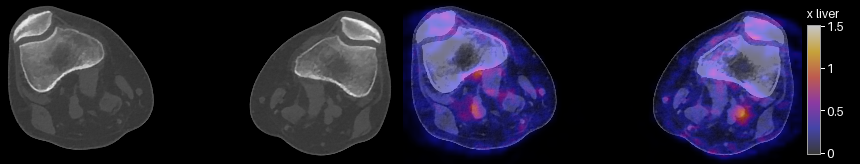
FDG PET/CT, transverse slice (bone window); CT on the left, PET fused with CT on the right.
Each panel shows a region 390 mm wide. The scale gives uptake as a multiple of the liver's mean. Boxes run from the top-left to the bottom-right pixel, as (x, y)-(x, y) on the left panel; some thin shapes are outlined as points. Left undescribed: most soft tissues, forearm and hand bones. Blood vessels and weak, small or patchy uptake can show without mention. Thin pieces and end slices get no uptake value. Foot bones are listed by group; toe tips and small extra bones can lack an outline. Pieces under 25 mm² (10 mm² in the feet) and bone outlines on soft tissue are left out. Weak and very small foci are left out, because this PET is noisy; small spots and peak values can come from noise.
At or near the knees.
Structures:
Left femur: (293, 35)-(377, 97); mean uptake 0.2 times the liver's
Right femur: (19, 25)-(105, 92); mean uptake 0.2 times the liver's
Left patella: (341, 16)-(380, 43); mean uptake 0.3 times the liver's
Right patella: (12, 10)-(51, 41); mean uptake 0.3 times the liver's